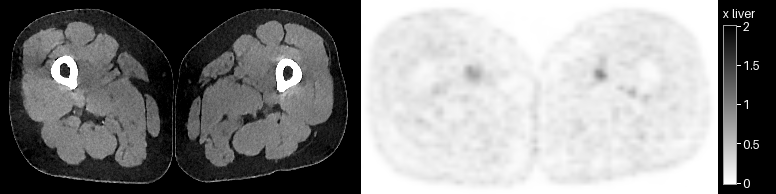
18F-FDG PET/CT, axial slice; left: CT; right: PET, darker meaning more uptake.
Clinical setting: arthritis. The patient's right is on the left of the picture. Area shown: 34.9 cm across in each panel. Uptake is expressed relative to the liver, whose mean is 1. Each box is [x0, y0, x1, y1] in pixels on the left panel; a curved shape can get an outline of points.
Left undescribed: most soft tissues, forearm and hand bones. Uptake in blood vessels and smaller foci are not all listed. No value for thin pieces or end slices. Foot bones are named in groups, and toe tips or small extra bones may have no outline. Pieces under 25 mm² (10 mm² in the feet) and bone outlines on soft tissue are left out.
The slice passes through the thighs.
Left femur, [276, 57, 301, 91], about 0.1 x liver. Right femur [50, 54, 77, 88]: about 0.1 x liver.